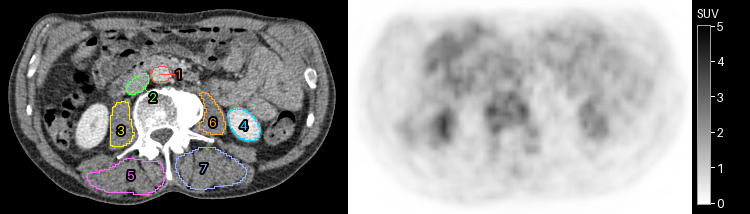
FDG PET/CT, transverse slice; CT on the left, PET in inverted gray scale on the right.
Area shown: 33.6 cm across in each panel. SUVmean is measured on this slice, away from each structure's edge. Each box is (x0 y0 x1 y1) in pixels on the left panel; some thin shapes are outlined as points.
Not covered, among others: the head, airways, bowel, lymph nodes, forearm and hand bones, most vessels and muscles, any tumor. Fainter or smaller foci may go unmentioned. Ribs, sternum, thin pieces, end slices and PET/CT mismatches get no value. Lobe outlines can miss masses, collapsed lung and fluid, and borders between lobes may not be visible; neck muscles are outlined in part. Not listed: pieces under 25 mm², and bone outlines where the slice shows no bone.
The slice passes through the abdomen.
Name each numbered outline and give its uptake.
1: aorta, SUVmean about 2.2
2: inferior vena cava, SUVmean about 1.8
3: right psoas, SUVmean about 0.8
4: left kidney, SUVmean about 2.1
5: right deep back muscles, SUVmean about 0.7
6: left psoas, SUVmean about 0.7
7: left deep back muscles, SUVmean about 0.6
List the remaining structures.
Right kidney: (76 104 108 148); SUVmean about 2.6
Vertebrae (parts of two levels): outline 163,89 184,102 186,128 212,139 190,138 186,148 177,140 172,141 168,146 171,178 167,178 167,161 162,146 150,146 148,155 139,154 136,148 118,157 138,140 133,110 139,96 150,90 and (172 142 182 152) and (149 147 157 158); SUVmean about 2.4
Left ribs: (309 80 314 86) and (307 115 312 125)